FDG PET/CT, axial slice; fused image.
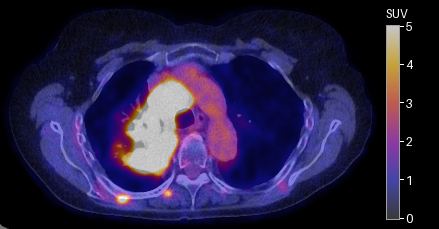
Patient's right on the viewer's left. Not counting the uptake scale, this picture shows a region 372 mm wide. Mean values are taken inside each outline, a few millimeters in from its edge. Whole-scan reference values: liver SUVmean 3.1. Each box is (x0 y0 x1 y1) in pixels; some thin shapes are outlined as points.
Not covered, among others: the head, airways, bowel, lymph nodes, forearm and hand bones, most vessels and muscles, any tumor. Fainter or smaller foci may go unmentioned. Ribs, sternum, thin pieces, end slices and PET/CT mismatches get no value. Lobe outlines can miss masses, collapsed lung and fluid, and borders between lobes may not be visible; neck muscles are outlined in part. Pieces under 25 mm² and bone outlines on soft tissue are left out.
Chest.
[{"structure": "left lower lobe", "location": "(219 151 285 187)", "uptake": "SUVmean about 0.7, well below the liver"}, {"structure": "right lower lobe", "location": "(108 167 159 190)"}, {"structure": "left upper lobe", "location": "(214 57 303 158)", "uptake": "SUVmean about 0.6, well below the liver"}, {"structure": "right upper lobe", "location": "(85 63 152 171)", "uptake": "SUVmean about 0.6, well below the liver"}, {"structure": "aorta", "location": "(191 79 236 161)", "uptake": "SUVmean about 2.4, below the liver"}, {"structure": "left deep back muscles", "location": "(197 186 225 205)", "uptake": "SUVmean about 1.0"}, {"structure": "right deep back muscles", "location": "(160 186 188 207)", "uptake": "SUVmean about 1.2"}, {"structure": "left scapula", "location": "outline 333,120 340,122 327,136 321,153 289,184 288,181 291,175 308,165 317,155"}, {"structure": "right scapula", "location": "outline 51,122 58,123 62,130 62,145 67,157 84,172 98,194 91,195 88,193 90,186 87,178 65,158 60,145 60,136 51,127"}, {"structure": "sternum", "location": "(164 43 219 64)"}, {"structure": "vertebrae (parts of two levels)", "location": "(185 133 202 144) and (178 142 206 167) and outline 181,174 190,180 196,179 201,174 205,174 209,179 198,187 193,201 189,190 176,182 176,178", "uptake": "SUVmean about 1.4"}, {"structure": "right ribs", "location": "(76 117 81 131) and (78 132 85 146) and (84 152 93 165) and outline 173,172 173,179 161,194 141,198 118,197 98,178 103,177 126,191 146,192 160,186"}, {"structure": "left ribs", "location": "(271 64 292 87) and (304 100 311 113) and (305 115 312 130) and (297 136 306 152) and (264 162 292 191) and (209 171 237 192)"}]
Increased uptake in the chest, right of the midline, next to the right lower lobe and the right upper lobe covers (124 80 192 173) (peak over SUV 5, where the scale ends).